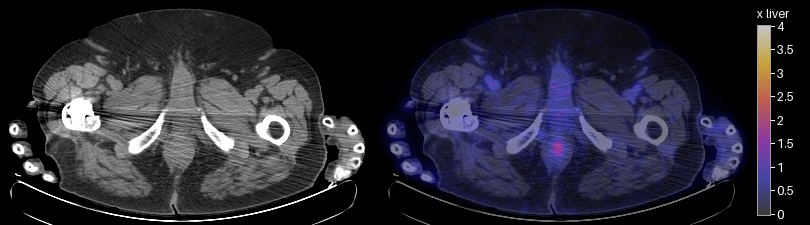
18F-FDG PET/CT, axial view; left: CT; right: fused PET/CT.
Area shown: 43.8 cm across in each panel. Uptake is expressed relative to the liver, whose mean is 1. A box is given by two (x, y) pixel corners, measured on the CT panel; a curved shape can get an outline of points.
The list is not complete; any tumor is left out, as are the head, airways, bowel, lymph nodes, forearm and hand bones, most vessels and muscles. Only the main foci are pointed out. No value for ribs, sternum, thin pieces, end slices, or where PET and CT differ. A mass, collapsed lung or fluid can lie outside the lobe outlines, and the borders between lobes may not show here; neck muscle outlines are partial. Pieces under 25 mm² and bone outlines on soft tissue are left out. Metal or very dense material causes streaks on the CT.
Pelvic level.
Anatomy and uptake:
Left gluteus maximus: (203, 155)-(290, 198); mean uptake 0.2 times the liver's
Right gluteus maximus: (76, 142)-(149, 195); mean uptake 0.3 times the liver's
Left inferior pubic (ischiopubic) ramus and ischium: outline (201, 113) (215, 129) (233, 141) (230, 149) (227, 151) (221, 149) (208, 136) (200, 119); mean uptake 0.4 times the liver's
Right inferior pubic (ischiopubic) ramus and ischium: outline (165, 109) (157, 136) (141, 151) (131, 153) (129, 142) (149, 129); mean uptake 0.4 times the liver's
Left femur: (256, 114)-(289, 145); mean uptake 0.2 times the liver's
Right femur: (61, 99)-(99, 131); mean uptake 0.4 times the liver's